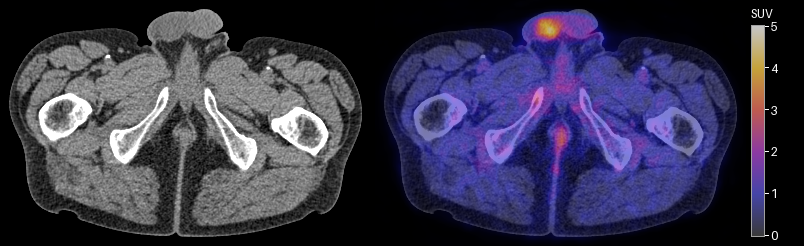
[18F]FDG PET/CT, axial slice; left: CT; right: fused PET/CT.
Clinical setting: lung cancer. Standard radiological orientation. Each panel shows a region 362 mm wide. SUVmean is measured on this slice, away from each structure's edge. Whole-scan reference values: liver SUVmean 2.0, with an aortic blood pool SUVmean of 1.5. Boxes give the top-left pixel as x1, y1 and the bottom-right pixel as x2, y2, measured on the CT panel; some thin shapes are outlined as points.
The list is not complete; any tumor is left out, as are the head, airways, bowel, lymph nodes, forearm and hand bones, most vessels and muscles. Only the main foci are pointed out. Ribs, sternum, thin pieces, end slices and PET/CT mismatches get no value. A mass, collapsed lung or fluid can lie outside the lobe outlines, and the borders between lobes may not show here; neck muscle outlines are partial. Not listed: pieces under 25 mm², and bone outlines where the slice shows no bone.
Pelvis.
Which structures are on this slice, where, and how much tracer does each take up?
The left gluteus maximus is at x1=198 y1=166 x2=320 y2=222, SUVmean 0.7. Right gluteus maximus x1=47 y1=154 x2=155 y2=219: SUVmean 0.8. Left iliopsoas x1=278 y1=89 x2=299 y2=108: SUVmean 1.1. Right iliopsoas, x1=72 y1=77 x2=92 y2=95, SUVmean 0.9. The left inferior pubic (ischiopubic) ramus and ischium are at outline 204,88 209,89 218,112 232,127 254,140 255,155 248,167 241,168 230,158 229,148 204,102, SUVmean 1.2. Right inferior pubic (ischiopubic) ramus and ischium, outline 166,86 168,98 165,107 146,129 132,158 119,161 110,145 110,134 115,129 132,128 142,122 155,108 159,93, SUVmean 1.3. Left femur x1=272 y1=107 x2=328 y2=155: SUVmean 0.7. Right femur, x1=39 y1=93 x2=92 y2=140, SUVmean 0.7.
There is also increased uptake at x1=170 y1=24 x2=178 y2=33 (peak SUV 4.6 in this picture), outside the named organs.